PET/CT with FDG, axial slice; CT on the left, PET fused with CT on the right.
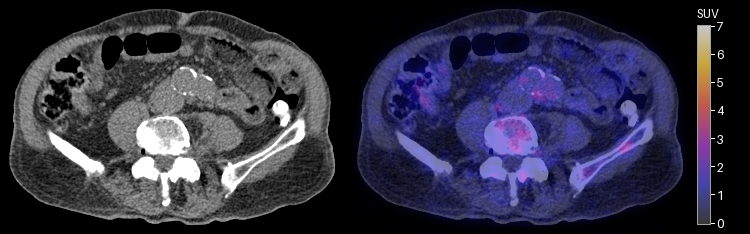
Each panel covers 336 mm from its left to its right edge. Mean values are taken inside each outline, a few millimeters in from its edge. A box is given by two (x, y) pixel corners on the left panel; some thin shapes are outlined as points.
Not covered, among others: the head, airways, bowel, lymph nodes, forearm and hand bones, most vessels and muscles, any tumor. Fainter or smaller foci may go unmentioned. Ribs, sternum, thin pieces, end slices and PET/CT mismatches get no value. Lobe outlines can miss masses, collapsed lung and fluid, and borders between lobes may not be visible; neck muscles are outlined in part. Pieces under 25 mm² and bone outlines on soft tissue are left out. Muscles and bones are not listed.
Level of the iliac crests.
Anatomy and uptake:
- Aorta: (174, 68)-(196, 109) and (207, 82)-(212, 95)
- Left iliac artery: (190, 76)-(207, 99); SUVmean 1.8
- Inferior vena cava: (151, 88)-(175, 112); SUVmean 1.1